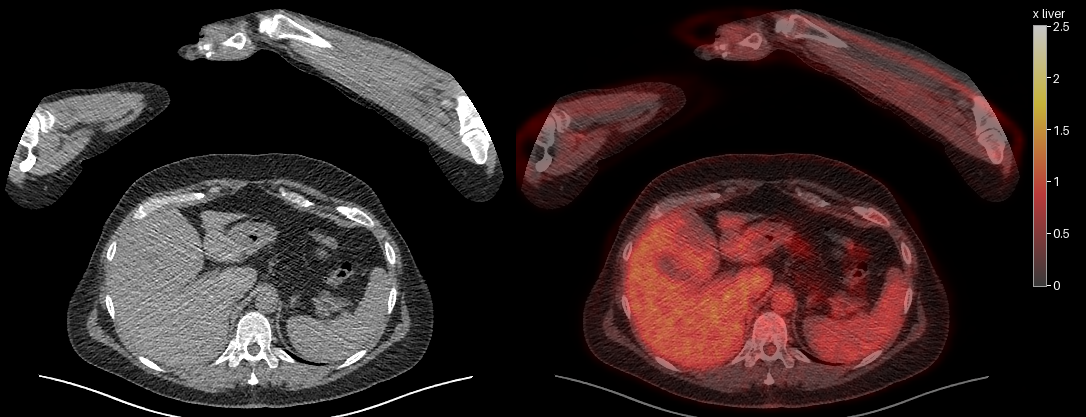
18F-FDG PET/CT, axial view; left: CT; right: fused PET/CT.
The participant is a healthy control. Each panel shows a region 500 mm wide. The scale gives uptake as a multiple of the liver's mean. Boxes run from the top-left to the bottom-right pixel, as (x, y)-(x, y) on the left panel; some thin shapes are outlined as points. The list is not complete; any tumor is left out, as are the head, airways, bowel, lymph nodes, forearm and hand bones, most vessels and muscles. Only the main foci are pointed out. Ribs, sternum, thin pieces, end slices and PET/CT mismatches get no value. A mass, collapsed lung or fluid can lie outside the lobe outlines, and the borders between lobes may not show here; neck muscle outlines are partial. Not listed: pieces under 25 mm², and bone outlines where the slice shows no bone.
The slice passes through the abdomen.
| Structure | Location | Uptake |
|---|---|---|
| liver | (109, 208)-(257, 366) | here 0.9 times the whole liver's mean |
| left lower lobe | (287, 352)-(309, 363) | - |
| spleen | (285, 266)-(389, 360) | mean uptake 0.8 times the liver's |
| stomach | (235, 220)-(281, 251) and (288, 287)-(307, 306) | mean uptake 0.6 times the liver's |
| aorta | (255, 290)-(277, 314) | mean uptake 0.9 times the liver's |
| inferior vena cava | (230, 290)-(243, 300) | - |
| portal and splenic vein | (316, 303)-(341, 316) and (207, 269)-(215, 276) | - |
| left deep back muscles | (258, 364)-(316, 388) | mean uptake 0.3 times the liver's |
| right deep back muscles | (192, 364)-(248, 388) | mean uptake 0.3 times the liver's |
| left humerus | (463, 127)-(488, 163) | mean uptake 0.4 times the liver's |
| right humerus | (19, 118)-(39, 171) | mean uptake 0.1 times the liver's |
| vertebrae (parts of two levels) | (229, 312)-(277, 368) and (249, 373)-(257, 383) | mean uptake 0.7 times the liver's |
| right ribs | (137, 207)-(145, 217) and (107, 242)-(116, 258) and (106, 295)-(113, 317) and (215, 342)-(234, 363) and (140, 358)-(160, 371) | - |
| left ribs | (350, 208)-(373, 224) and (385, 242)-(394, 263) and (389, 288)-(396, 312) and (340, 350)-(365, 366) and (276, 351)-(293, 361) | - |